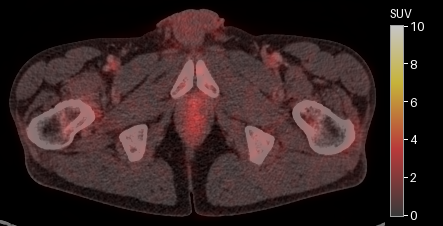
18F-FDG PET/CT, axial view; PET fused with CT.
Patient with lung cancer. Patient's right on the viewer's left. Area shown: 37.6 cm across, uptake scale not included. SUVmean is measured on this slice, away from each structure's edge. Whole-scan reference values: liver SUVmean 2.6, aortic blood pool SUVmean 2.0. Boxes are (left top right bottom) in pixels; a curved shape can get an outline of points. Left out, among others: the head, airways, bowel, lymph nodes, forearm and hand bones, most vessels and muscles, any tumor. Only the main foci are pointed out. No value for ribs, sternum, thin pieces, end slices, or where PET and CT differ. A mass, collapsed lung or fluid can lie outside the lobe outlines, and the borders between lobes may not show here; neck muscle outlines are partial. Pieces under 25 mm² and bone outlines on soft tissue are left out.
Pelvis.
| Structure | Location | Uptake |
|---|---|---|
| left gluteus maximus | (210 154 348 202) | mean SUV 0.6 |
| right gluteus maximus | (45 154 172 201) | mean SUV 0.5 |
| left iliopsoas muscle | (287 68 311 95) | mean SUV 0.8 |
| right iliopsoas muscle | (70 71 101 98) | mean SUV 0.9 |
| left ischium | (245 125 274 164) | mean SUV 1.4 |
| left body of the pubic bone | (196 59 218 98) | mean SUV 1.7 |
| right ischium | (119 125 146 161) | mean SUV 1.1 |
| right body of the pubic bone | (170 60 192 98) | mean SUV 1.5 |
| left femur | (292 100 354 154) | mean SUV 0.9 |
| right femur | (28 99 94 149) | mean SUV 1.0 |